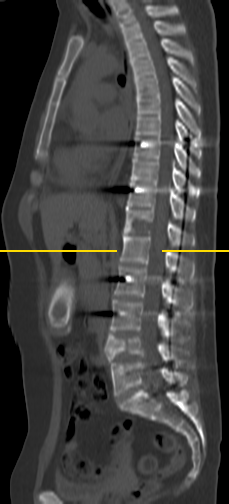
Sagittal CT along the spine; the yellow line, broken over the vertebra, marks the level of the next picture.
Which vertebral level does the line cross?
Level: L1.
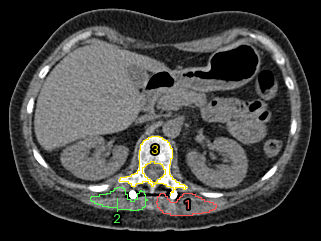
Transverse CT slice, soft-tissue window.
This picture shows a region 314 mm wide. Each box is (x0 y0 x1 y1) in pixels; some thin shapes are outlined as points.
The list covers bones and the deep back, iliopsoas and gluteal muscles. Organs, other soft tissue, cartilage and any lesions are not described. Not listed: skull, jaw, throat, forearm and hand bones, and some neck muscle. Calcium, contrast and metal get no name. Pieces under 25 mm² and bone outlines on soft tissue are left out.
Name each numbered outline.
1: left paraspinal muscles
2: right paraspinal muscles
3: L1
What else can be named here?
Left rib 9: (287 77 292 87)
Left rib 10: (291 119 295 132)
Left rib 11: (263 167 276 178)
Left rib 12: (203 193 222 196)
Right rib 9: (40 67 48 76)
Right rib 10: (28 97 33 110)
Right rib 11: (33 150 45 166)
Right rib 12: (90 185 107 190)